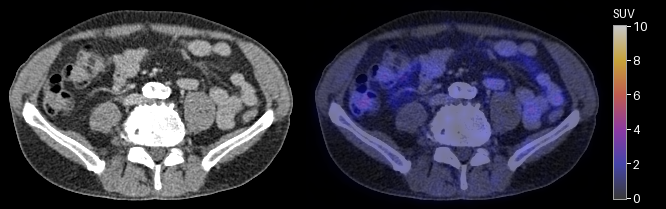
PET/CT with FDG, axial slice; CT on the left, PET fused with CT on the right.
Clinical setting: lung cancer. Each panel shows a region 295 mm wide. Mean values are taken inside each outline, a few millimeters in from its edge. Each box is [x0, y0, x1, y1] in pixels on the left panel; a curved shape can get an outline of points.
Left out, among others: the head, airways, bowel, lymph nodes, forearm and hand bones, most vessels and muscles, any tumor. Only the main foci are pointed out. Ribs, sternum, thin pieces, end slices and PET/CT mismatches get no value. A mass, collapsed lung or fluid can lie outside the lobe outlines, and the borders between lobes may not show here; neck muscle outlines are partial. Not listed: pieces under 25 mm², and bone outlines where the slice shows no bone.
Lower abdomen, at the iliac crests.
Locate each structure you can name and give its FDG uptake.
Outlined structures:
- Left common iliac artery: [157, 86, 170, 98]
- Right common iliac artery: [143, 82, 157, 97]
- Right common iliac vein: [125, 95, 139, 105]
- Left deep back muscles: [165, 161, 202, 194]; SUVmean about 0.8
- Right deep back muscles: [105, 159, 150, 194]; SUVmean about 0.7
- Left gluteus medius: [225, 136, 259, 160]
- Right gluteus medius: outline 35,129 42,130 70,149 82,162 72,162 46,145 35,135
- Left psoas: [185, 93, 213, 131]; SUVmean about 0.7
- Left iliacus: [220, 132, 234, 140]
- Right psoas: [91, 102, 119, 132]; SUVmean about 0.8
- Right iliacus: [65, 130, 90, 146]
- Left ilium: outline 270,109 274,112 274,119 268,127 219,157 208,170 202,168 202,160 210,151 248,131; SUVmean about 1.2
- Right ilium: outline 24,101 33,104 50,128 99,158 103,170 99,174 89,170 76,153 27,122 23,116; SUVmean about 1.1
- Vertebrae (parts of two levels): [124, 106, 185, 145] and [129, 147, 142, 159] and [133, 152, 152, 166] and [166, 154, 181, 165] and [155, 166, 160, 188]; SUVmean about 1.0